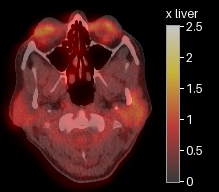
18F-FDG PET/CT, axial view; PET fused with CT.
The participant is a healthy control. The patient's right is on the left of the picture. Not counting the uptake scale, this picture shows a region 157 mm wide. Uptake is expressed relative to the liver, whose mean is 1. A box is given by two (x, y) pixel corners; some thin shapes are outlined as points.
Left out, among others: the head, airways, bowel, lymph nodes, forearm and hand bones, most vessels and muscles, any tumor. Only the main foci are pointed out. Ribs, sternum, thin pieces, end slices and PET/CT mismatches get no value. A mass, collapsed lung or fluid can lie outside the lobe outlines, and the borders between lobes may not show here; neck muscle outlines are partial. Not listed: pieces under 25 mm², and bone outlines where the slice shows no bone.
Level of the upper cervical spine.
Cervical vertebrae (parts of two levels) at (59, 114)-(72, 130) and (91, 114)-(104, 130) and (68, 114)-(89, 129) and (113, 120)-(121, 129).